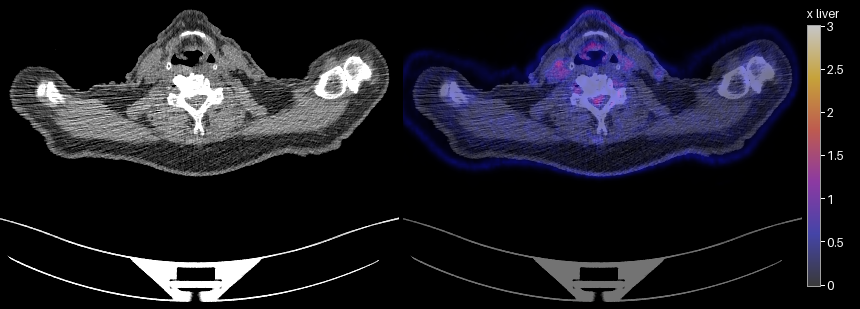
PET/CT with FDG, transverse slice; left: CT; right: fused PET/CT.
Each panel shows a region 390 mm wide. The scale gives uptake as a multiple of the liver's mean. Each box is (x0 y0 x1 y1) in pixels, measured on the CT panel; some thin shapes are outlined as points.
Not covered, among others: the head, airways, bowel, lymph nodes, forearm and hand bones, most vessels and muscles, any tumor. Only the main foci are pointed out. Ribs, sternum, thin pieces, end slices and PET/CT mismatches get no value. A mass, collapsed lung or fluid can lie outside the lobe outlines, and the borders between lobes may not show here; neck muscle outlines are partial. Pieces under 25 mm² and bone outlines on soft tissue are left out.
Level of the middle cervical spine.
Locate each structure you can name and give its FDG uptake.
On this slice:
Left deep back muscles (part): (207 107 237 137); mean uptake 0.3 times the liver's
Right deep back muscles (part): (158 113 187 137); mean uptake 0.3 times the liver's
Left clavicle: (314 67 346 97); mean uptake 0.3 times the liver's
Right clavicle: (46 83 63 101)
Left scapula: (343 58 371 92); mean uptake 0.3 times the liver's
Right scapula: (37 84 45 96)
Cervical vertebrae (parts of two levels): (175 74 203 88) and outline 206,80 210,90 220,87 223,97 203,112 200,119 202,130 196,131 194,118 182,106 169,104 168,97 171,93 180,94 179,81 192,90 200,90; mean uptake 0.6 times the liver's